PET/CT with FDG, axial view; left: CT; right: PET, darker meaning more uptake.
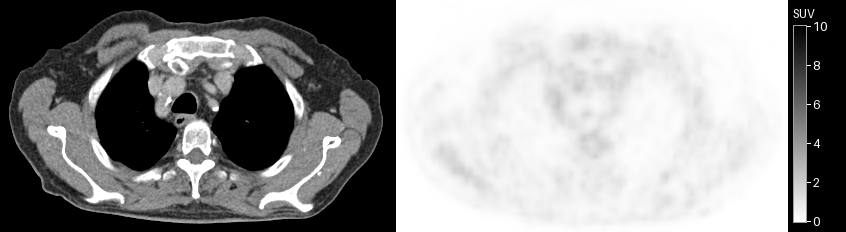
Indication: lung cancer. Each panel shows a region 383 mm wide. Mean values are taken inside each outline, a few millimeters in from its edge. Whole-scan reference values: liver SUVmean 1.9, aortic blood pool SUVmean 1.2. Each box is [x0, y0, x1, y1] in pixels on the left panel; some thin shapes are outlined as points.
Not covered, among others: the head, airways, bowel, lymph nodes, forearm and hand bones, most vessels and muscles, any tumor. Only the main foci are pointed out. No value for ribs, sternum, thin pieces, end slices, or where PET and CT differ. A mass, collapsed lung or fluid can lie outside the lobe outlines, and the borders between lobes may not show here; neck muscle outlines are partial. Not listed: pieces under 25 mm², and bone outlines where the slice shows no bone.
Thoracic level.
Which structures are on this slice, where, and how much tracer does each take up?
Structures:
Left upper lobe: [212, 66, 292, 168]; SUVmean 0.3, well below the liver
Right upper lobe: [96, 63, 175, 168]; SUVmean 0.4, well below the liver
Left deep back muscles: [201, 172, 229, 196]; SUVmean 0.7
Right deep back muscles: [160, 171, 189, 196]; SUVmean 0.7
Right clavicle: [168, 58, 187, 73]; SUVmean 1.2
Left scapula: outline 327,136 338,137 339,144 327,150 322,167 297,191 298,200 310,208 303,210 286,200 272,200 261,207 266,194 289,189 318,166 323,156 323,139; SUVmean 0.7
Right scapula: outline 49,126 64,128 64,152 67,158 100,188 121,194 122,201 116,198 89,199 93,194 91,184 63,157 62,142 48,132; SUVmean 0.6
Sternum: [169, 36, 232, 59]
Vertebrae (parts of two levels): [183, 125, 209, 155] and outline 180,160 186,160 192,165 200,165 204,160 211,160 214,163 203,171 197,180 199,194 197,198 193,196 192,179 186,169 178,165 and [163, 171, 174, 178] and [218, 171, 225, 178]; SUVmean 1.4
Right ribs: [138, 46, 154, 67] and [89, 71, 111, 104] and [92, 140, 111, 167] and [138, 171, 159, 179]
Left ribs: [247, 46, 262, 65] and [287, 83, 303, 116] and [263, 156, 289, 176]